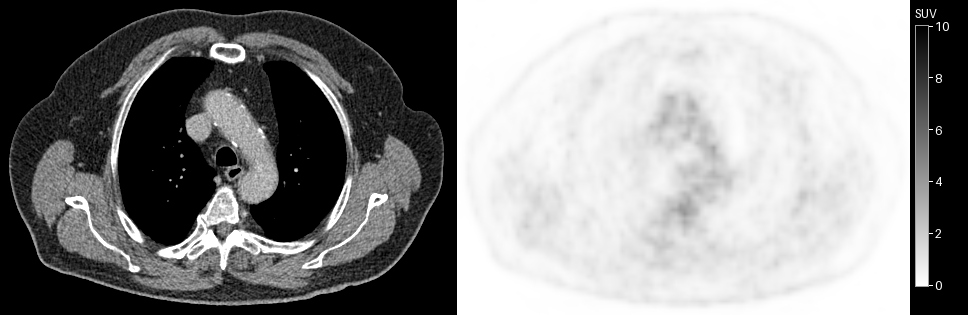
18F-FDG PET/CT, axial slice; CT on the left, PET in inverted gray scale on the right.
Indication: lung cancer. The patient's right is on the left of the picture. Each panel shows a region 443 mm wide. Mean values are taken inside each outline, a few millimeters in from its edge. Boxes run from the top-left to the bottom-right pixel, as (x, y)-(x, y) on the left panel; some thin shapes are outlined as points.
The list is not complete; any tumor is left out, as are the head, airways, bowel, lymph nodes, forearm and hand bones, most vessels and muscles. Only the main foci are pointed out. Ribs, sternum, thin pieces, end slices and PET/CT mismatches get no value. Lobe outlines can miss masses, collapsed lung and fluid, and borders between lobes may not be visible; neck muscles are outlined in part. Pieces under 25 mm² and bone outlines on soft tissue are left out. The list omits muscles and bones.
The slice passes through the chest.
Left lower lobe, (251, 201)-(314, 240), SUVmean 0.6. The right lower lobe is at outline (194, 218) (190, 227) (179, 239) (161, 242) (152, 237) (158, 232) (190, 223). The left upper lobe is at (264, 63)-(345, 225), SUVmean 0.5. Right upper lobe (118, 58)-(214, 236): SUVmean 0.6. Aorta (206, 91)-(277, 203): SUVmean 2.1.